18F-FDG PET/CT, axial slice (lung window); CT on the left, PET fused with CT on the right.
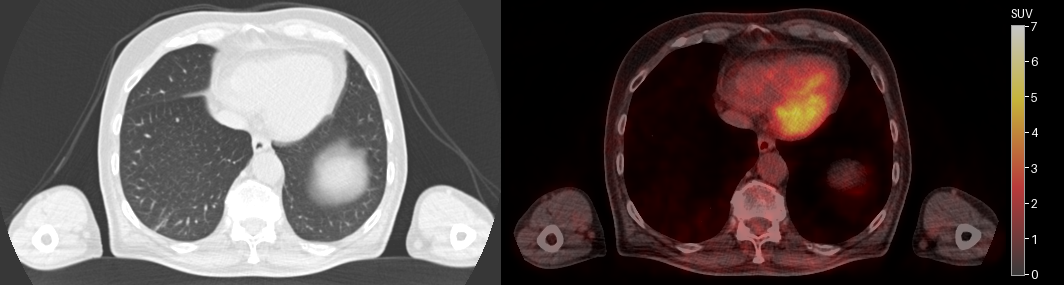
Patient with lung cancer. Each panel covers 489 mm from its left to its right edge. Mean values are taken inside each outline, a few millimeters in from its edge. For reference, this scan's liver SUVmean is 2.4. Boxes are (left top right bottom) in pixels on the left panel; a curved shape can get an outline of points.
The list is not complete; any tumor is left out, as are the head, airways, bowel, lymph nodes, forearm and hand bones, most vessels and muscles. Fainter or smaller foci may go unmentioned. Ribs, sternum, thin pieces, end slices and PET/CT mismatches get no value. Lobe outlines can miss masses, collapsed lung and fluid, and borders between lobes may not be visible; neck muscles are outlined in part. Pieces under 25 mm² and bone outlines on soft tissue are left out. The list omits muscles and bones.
Level of the lung bases and upper abdomen.
Structures:
- Left lower lobe: (271 98 387 242); SUVmean 0.3, well below the liver
- Right lower lobe: (119 93 252 242); SUVmean 0.4, well below the liver
- Right middle lobe: (125 44 215 111); SUVmean 0.3, well below the liver
- Left upper lobe: (331 52 377 112); SUVmean 0.3, well below the liver
- Spleen: (324 161 353 188)
- Myocardium: (267 59 337 137); SUVmean 3.5, above the liver
- Right atrium: (219 84 249 109)
- Left ventricle: (285 69 326 122)
- Right ventricle: (234 53 321 108); SUVmean 1.7, below the liver
- Aorta: (251 152 283 182); SUVmean 1.3, below the liver
- Inferior vena cava: (216 110 246 128); SUVmean 1.2, below the liver